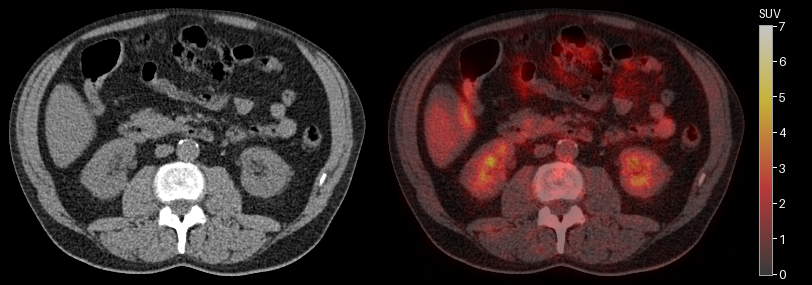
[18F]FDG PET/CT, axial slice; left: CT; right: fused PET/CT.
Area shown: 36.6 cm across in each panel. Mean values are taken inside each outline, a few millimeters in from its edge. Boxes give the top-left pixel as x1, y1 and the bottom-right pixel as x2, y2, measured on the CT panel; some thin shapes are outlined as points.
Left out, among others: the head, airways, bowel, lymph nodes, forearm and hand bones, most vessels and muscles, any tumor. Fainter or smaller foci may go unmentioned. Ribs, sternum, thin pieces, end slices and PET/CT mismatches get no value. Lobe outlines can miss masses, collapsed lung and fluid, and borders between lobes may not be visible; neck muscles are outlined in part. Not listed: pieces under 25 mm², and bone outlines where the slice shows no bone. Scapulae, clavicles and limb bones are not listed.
Abdomen.
| Structure | Location | Uptake |
|---|---|---|
| left kidney | x1=243 y1=145 x2=292 y2=198 | SUVmean 2.1 |
| right kidney | x1=81 y1=141 x2=134 y2=198 | SUVmean 2.4 |
| liver | x1=43 y1=87 x2=96 y2=169 | SUVmean 1.6 |
| pancreas | x1=135 y1=107 x2=175 y2=136 | SUVmean 1.3 |
| aorta | x1=176 y1=137 x2=196 y2=161 | SUVmean 1.3 |
| inferior vena cava | x1=156 y1=145 x2=171 y2=156 | - |
| left deep back muscles | x1=189 y1=220 x2=259 y2=260 | SUVmean 0.6 |
| right deep back muscles | x1=106 y1=224 x2=175 y2=260 | SUVmean 0.6 |
| left psoas | x1=206 y1=166 x2=242 y2=206 | SUVmean 0.7 |
| right psoas | x1=122 y1=166 x2=155 y2=215 | SUVmean 0.8 |
| vertebrae (parts of two levels) | x1=155 y1=163 x2=203 y2=200 and x1=192 y1=204 x2=205 y2=223 and x1=158 y1=206 x2=169 y2=225 and outline 190,212 194,215 195,222 186,228 185,243 181,253 178,250 178,231 167,225 166,220 170,214 175,215 182,226 184,218 | - |
On PET there is increased uptake at x1=109 y1=158 x2=113 y2=164, in or next to the right kidney (peak SUV 4.6 in this picture).